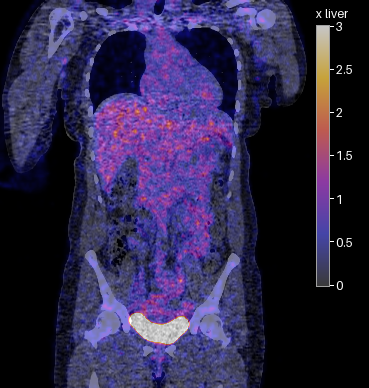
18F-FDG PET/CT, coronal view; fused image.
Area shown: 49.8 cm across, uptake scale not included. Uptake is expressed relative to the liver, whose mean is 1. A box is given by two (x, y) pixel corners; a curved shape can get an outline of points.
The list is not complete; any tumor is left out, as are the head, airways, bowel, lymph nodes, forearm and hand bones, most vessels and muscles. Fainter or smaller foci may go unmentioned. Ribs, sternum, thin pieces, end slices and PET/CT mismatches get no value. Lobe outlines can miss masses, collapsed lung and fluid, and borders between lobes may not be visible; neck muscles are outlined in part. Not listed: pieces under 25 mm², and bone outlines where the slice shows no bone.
The plane lies in the middle of the trunk.
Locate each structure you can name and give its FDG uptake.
Outlined structures:
Urinary bladder: (144, 327)-(174, 333); peak above 3 times the liver's mean, the top of the scale
Gallbladder: (125, 154)-(135, 166)
Liver: (93, 95)-(229, 189); here 1.1 times the whole liver's mean
Left lower lobe: (219, 104)-(234, 119)
Right lower lobe: (90, 89)-(119, 110)
Right middle lobe: (89, 64)-(143, 96); mean uptake 0.2 times the liver's
Left upper lobe: (176, 29)-(236, 106); mean uptake 0.2 times the liver's
Right upper lobe: (93, 32)-(144, 66); mean uptake 0.2 times the liver's
Pancreas: (140, 158)-(159, 181) and (176, 154)-(192, 170); mean uptake 0.8 times the liver's
Stomach: (195, 132)-(224, 166); mean uptake 0.8 times the liver's
Left thyroid lobe: (165, 0)-(171, 9)
Right thyroid lobe: (150, 0)-(155, 5)
Myocardium: outline (188, 66) (205, 67) (212, 72) (219, 83) (222, 96) (214, 107) (210, 109) (191, 109) (177, 99) (173, 88) (181, 92) (192, 104) (200, 105) (201, 107) (212, 104) (217, 97) (217, 89) (213, 79) (204, 71) (199, 71) (198, 69) (195, 71) (183, 71); mean uptake 0.6 times the liver's
Right atrium: (140, 67)-(171, 101); mean uptake 0.8 times the liver's
Left ventricle: (171, 70)-(216, 106); mean uptake 0.8 times the liver's
Right ventricle: (159, 92)-(186, 109); mean uptake 0.7 times the liver's
Aorta: (155, 38)-(174, 75); mean uptake 0.8 times the liver's
Left external iliac artery: (184, 291)-(190, 302)
Right external iliac artery: (131, 291)-(135, 298)
Right iliac artery: (156, 239)-(158, 244)
Left external iliac or femoral vein: (186, 302)-(191, 309)
Right external iliac or femoral vein: (129, 299)-(135, 308)
Pulmonary artery: (173, 47)-(187, 60); mean uptake 0.8 times the liver's
Left gluteus medius: (229, 266)-(243, 328); mean uptake 0.3 times the liver's
Right gluteus medius: (72, 262)-(90, 330); mean uptake 0.2 times the liver's
Left gluteus minimus: (221, 277)-(232, 328); mean uptake 0.3 times the liver's
Right gluteus minimus: (86, 269)-(99, 323); mean uptake 0.2 times the liver's
Left iliopsoas: (185, 258)-(224, 305) and (210, 347)-(215, 356); mean uptake 0.2 times the liver's
Right iliopsoas: (100, 259)-(134, 304) and (102, 344)-(106, 349); mean uptake 0.2 times the liver's
Left ilium and acetabulum: outline (230, 253) (234, 253) (239, 260) (226, 275) (217, 302) (218, 312) (206, 314) (204, 317) (203, 315) (198, 321) (195, 333) (191, 333) (189, 322) (194, 315) (194, 310) (208, 298) (208, 294) (211, 293) (213, 287) (222, 276); mean uptake 0.6 times the liver's
Left pubic bone: (166, 344)-(175, 356)
Right ilium and acetabulum: outline (87, 250) (93, 250) (96, 263) (114, 299) (125, 307) (130, 318) (129, 330) (123, 330) (122, 321) (118, 315) (111, 312) (102, 312) (100, 307) (103, 304) (103, 299) (100, 293) (100, 284) (98, 283) (95, 269) (86, 258); mean uptake 0.6 times the liver's
Right pubic bone: (143, 346)-(151, 355)
Left clavicle: (227, 0)-(253, 6); mean uptake 0.5 times the liver's
Right clavicle: (97, 7)-(107, 15)
Left femur: (200, 315)-(229, 347) and (218, 382)-(222, 387); mean uptake 0.4 times the liver's
Right femur: (84, 312)-(118, 349) and (89, 368)-(98, 387); mean uptake 0.4 times the liver's
Left humerus: (256, 7)-(274, 28); mean uptake 0.5 times the liver's
Right humerus: (48, 7)-(72, 58); mean uptake 0.4 times the liver's
Left scapula: (236, 4)-(257, 28) and (257, 0)-(266, 3); mean uptake 0.6 times the liver's
Right scapula: (80, 12)-(86, 19)
Right ribs: (124, 25)-(136, 30) and (108, 31)-(114, 34) and (96, 44)-(99, 50) and (90, 59)-(93, 65) and (86, 73)-(89, 80) and (84, 89)-(88, 96) and (88, 105)-(92, 115) and (88, 127)-(92, 135) and (91, 151)-(93, 159) and (94, 176)-(97, 182) and (98, 196)-(100, 201)
Left ribs: (188, 22)-(200, 27) and (211, 26)-(218, 30) and (227, 38)-(231, 43) and (234, 50)-(237, 55) and (237, 61)-(240, 69) and (238, 79)-(240, 88) and (235, 100)-(239, 110) and (234, 123)-(237, 132) and (232, 146)-(234, 156) and (229, 170)-(232, 179) and (227, 192)-(230, 197)
Increased uptake in or close to the urinary bladder lies at (128, 313)-(188, 343); peak above 3 times the liver's mean, the top of the scale. The bladder's uptake reaches beyond its CT outline.